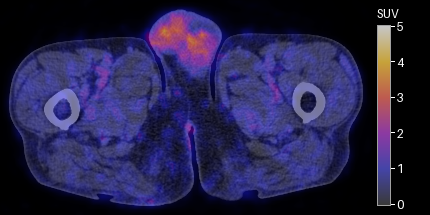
FDG PET/CT, axial view; PET fused with CT.
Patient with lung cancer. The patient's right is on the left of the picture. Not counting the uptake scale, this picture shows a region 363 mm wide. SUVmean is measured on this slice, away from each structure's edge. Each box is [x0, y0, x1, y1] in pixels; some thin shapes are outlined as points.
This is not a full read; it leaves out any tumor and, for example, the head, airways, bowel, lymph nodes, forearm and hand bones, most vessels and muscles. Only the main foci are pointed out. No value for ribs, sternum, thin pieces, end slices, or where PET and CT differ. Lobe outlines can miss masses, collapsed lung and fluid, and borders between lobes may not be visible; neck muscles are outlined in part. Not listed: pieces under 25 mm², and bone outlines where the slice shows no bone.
Level of the upper thighs, below the pelvic bones.
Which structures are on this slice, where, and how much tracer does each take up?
Outlined structures:
- Left gluteus maximus: [253, 136, 327, 184]; mean SUV 0.7
- Right gluteus maximus: [45, 142, 142, 189]; mean SUV 0.6
- Left femur: [292, 82, 325, 122]; mean SUV 0.4
- Right femur: [44, 89, 79, 129]; mean SUV 0.8